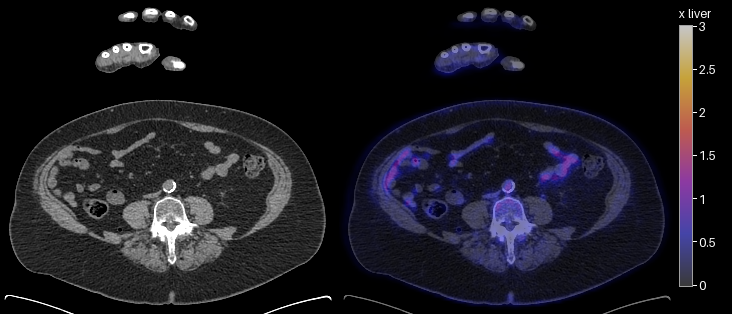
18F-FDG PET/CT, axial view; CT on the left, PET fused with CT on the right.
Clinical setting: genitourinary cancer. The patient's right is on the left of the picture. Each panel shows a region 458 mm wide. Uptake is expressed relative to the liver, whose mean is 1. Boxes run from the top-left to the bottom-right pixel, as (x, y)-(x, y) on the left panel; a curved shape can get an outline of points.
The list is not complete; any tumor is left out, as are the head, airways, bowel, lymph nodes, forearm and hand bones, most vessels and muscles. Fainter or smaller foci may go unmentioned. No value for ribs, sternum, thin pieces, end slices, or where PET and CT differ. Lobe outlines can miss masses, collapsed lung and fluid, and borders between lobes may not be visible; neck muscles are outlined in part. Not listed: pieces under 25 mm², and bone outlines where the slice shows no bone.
The slice passes through the abdomen.
Left kidney at (218, 193)-(225, 197). Aorta, (163, 180)-(175, 192), about 0.8 x liver. The IVC is at (148, 192)-(158, 196). The left paraspinal muscles are at (177, 234)-(219, 269), about 0.2 x liver. Right paraspinal muscles, (125, 237)-(166, 269), about 0.2 x liver. Left psoas muscle, (188, 196)-(211, 223), about 0.2 x liver. Right psoas muscle (125, 201)-(149, 227): about 0.2 x liver. Vertebra (151, 198)-(196, 262): about 0.6 x liver.